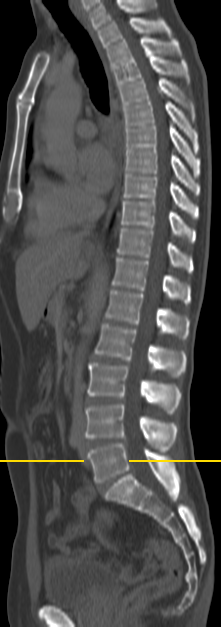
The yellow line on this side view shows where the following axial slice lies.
The slice is at L5.
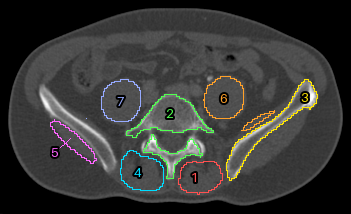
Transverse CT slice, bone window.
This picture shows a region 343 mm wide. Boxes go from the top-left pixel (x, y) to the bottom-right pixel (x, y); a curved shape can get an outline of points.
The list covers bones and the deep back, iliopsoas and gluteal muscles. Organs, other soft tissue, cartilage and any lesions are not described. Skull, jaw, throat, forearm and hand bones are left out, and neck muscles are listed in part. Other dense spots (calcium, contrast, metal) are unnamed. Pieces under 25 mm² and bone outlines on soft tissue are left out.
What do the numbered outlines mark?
1: left paraspinal muscles
2: L5
3: left iliac bone
4: right paraspinal muscles
5: right gluteus medius
6: left iliopsoas muscle
7: right psoas muscle
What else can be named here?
Right iliac bone: outline (40, 84) (45, 85) (69, 113) (99, 131) (110, 144) (117, 161) (110, 174) (80, 134) (46, 110) (38, 93)
Left gluteus medius: outline (300, 111) (305, 114) (305, 123) (293, 141) (262, 166) (244, 169) (252, 151) (272, 131)